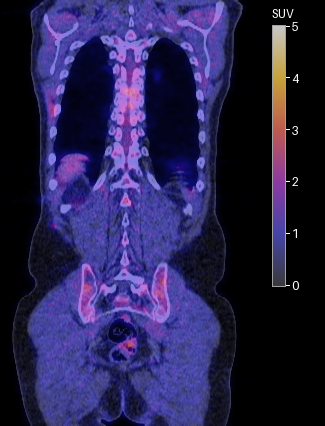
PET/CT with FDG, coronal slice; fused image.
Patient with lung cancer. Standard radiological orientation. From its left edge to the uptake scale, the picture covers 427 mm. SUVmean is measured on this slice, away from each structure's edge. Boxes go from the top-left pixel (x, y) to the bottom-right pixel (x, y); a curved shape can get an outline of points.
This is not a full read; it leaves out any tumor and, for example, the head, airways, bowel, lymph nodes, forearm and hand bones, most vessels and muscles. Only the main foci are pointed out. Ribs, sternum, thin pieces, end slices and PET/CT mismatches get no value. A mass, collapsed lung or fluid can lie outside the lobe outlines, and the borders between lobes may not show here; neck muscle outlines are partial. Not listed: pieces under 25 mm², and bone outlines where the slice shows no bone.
The plane lies in the back part of the trunk.
[{"structure": "liver", "location": "(56, 154) to (84, 183)", "uptake": "SUVmean 1.8"}, {"structure": "left lower lobe", "location": "(145, 41) to (199, 183)", "uptake": "SUVmean 0.3"}, {"structure": "right lower lobe", "location": "(53, 69) to (113, 183)", "uptake": "SUVmean 0.3"}, {"structure": "left upper lobe", "location": "(158, 39) to (174, 44)"}, {"structure": "right upper lobe", "location": "(65, 38) to (110, 85)", "uptake": "SUVmean 0.4"}, {"structure": "left deep back muscles", "location": "(130, 186) to (172, 267) and (134, 2) to (155, 35)", "uptake": "SUVmean 1.0"}, {"structure": "right deep back muscles", "location": "(75, 193) to (120, 277) and (105, 6) to (127, 37)", "uptake": "SUVmean 0.9"}, {"structure": "left gluteus maximus", "location": "(133, 293) to (218, 425)", "uptake": "SUVmean 0.9"}, {"structure": "right gluteus maximus", "location": "(31, 285) to (105, 423)", "uptake": "SUVmean 0.9"}, {"structure": "left gluteus medius", "location": "(167, 268) to (186, 311)", "uptake": "SUVmean 1.1"}, {"structure": "right gluteus medius", "location": "(65, 268) to (80, 299)", "uptake": "SUVmean 1.2"}, {"structure": "left ilium", "location": "(152, 263) to (169, 322)", "uptake": "SUVmean 1.9"}, {"structure": "right ilium", "location": "(78, 263) to (96, 322)", "uptake": "SUVmean 1.8"}, {"structure": "sacrum", "location": "(91, 283) to (155, 320)", "uptake": "SUVmean 1.3"}, {"structure": "left scapula", "location": "outline (219, 0) (223, 4) (220, 16) (207, 32) (204, 41) (209, 60) (208, 74) (205, 76) (207, 56) (204, 50) (203, 34) (195, 27) (182, 25) (181, 23) (188, 21) (203, 30) (209, 28) (213, 22) (216, 4)"}, {"structure": "right scapula", "location": "outline (45, 15) (48, 25) (54, 32) (59, 34) (70, 30) (73, 24) (77, 26) (68, 35) (59, 39) (53, 72) (50, 72) (50, 69) (55, 59) (56, 45) (55, 39) (44, 22)"}, {"structure": "vertebrae (parts of 17 levels)", "location": "(128, 6) to (132, 14) and (128, 17) to (132, 27) and (145, 23) to (151, 29) and (125, 30) to (136, 40) and (112, 36) to (146, 52) and (117, 51) to (125, 61) and (135, 51) to (140, 61) and (120, 68) to (127, 83) and (130, 69) to (140, 83) and (118, 84) to (140, 98) and (116, 99) to (139, 115) and (116, 114) to (124, 125) and (128, 116) to (136, 127) and (114, 129) to (121, 140) and (130, 129) to (136, 140) and (112, 143) to (123, 168) and (128, 143) to (140, 166) and (109, 167) to (116, 175) and (135, 167) to (141, 175) and (115, 173) to (134, 187) and (109, 182) to (114, 190) and (135, 182) to (140, 192) and (120, 193) to (130, 205) and (122, 212) to (127, 226) and (122, 231) to (127, 245) and (120, 250) to (129, 265) and outline (123, 268) (125, 268) (132, 276) (140, 276) (140, 282) (136, 284) (127, 277) (109, 280) (109, 278) (114, 278)", "uptake": "SUVmean 1.7"}, {"structure": "right ribs", "location": "(101, 36) to (110, 44) and (69, 41) to (80, 50) and (109, 51) to (116, 57) and (65, 56) to (72, 65) and (112, 64) to (118, 74) and (60, 71) to (66, 78) and (115, 79) to (119, 89) and (56, 86) to (63, 95) and (114, 94) to (118, 106) and (54, 105) to (59, 115) and (111, 109) to (116, 119) and (109, 126) to (114, 134) and (49, 128) to (55, 138) and (105, 146) to (111, 155) and (48, 154) to (54, 164) and (95, 173) to (104, 187) and (48, 180) to (55, 189) and (60, 205) to (66, 213)"}, {"structure": "left ribs", "location": "(163, 28) to (172, 31) and (148, 38) to (156, 46) and (182, 43) to (191, 52) and (142, 51) to (147, 59) and (191, 58) to (197, 65) and (140, 66) to (144, 76) and (196, 73) to (200, 82) and (139, 79) to (142, 89) and (196, 90) to (202, 100) and (138, 96) to (143, 106) and (198, 111) to (202, 121) and (138, 111) to (144, 121) and (137, 128) to (143, 136) and (199, 131) to (204, 142) and (141, 146) to (147, 155) and (198, 158) to (204, 168) and (147, 173) to (157, 187) and (197, 180) to (202, 190) and (185, 205) to (191, 215)"}]